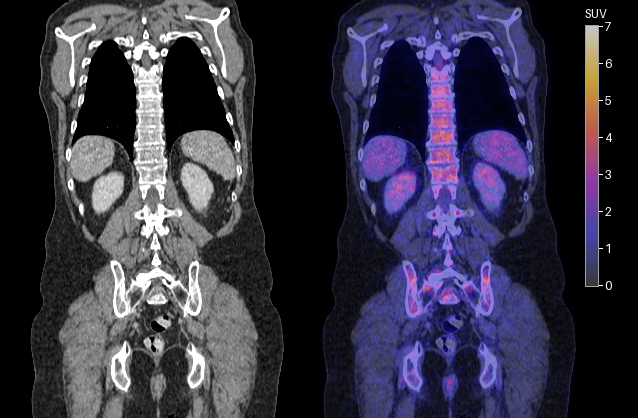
FDG PET/CT, coronal reformat; CT on the left, PET fused with CT on the right.
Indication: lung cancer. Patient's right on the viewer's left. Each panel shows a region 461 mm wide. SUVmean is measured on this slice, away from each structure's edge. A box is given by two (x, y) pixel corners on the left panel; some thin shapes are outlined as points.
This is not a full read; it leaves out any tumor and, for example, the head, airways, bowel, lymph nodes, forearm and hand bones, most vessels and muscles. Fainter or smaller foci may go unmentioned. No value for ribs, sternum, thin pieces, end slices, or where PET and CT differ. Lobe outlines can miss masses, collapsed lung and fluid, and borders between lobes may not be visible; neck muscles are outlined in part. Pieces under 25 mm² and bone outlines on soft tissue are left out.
The plane lies in the back part of the trunk.
Outlined structures:
- Left kidney: (181, 163)-(213, 211); SUVmean 2.1, similar to the liver
- Right kidney: (92, 172)-(123, 213); SUVmean 2.3, above the liver
- Liver: (71, 137)-(114, 181); SUVmean 1.9
- Left lower lobe: (163, 37)-(233, 149); SUVmean 0.4, well below the liver
- Right lower lobe: (73, 54)-(134, 158); SUVmean 0.3, well below the liver
- Right upper lobe: (89, 41)-(121, 68); SUVmean 0.4, well below the liver
- Spleen: (181, 131)-(235, 179); SUVmean 2.1, similar to the liver
- Left deep back muscles: (162, 227)-(196, 269) and (148, 13)-(166, 42); SUVmean 0.9
- Right deep back muscles: (120, 236)-(147, 273) and (122, 17)-(142, 42); SUVmean 0.8
- Left gluteus maximus: (209, 283)-(253, 417); SUVmean 0.7
- Right gluteus maximus: (62, 292)-(103, 417); SUVmean 0.7
- Left gluteus medius: (200, 264)-(218, 306); SUVmean 1.1
- Right gluteus medius: (94, 264)-(113, 316); SUVmean 1.0
- Left psoas: (167, 180)-(178, 203)
- Right psoas: (125, 186)-(138, 213); SUVmean 1.2
- Left ilium: (186, 261)-(200, 314); SUVmean 2.2
- Left hip bone: (187, 343)-(203, 387); SUVmean 1.5
- Right hip bone: (111, 341)-(129, 391); SUVmean 1.6
- Right ilium: (110, 261)-(127, 316); SUVmean 2.3
- Sacrum: (125, 279)-(150, 312) and (163, 279)-(188, 312) and (146, 291)-(166, 303); SUVmean 1.9
- Left scapula: outline (224, 7) (228, 9) (227, 16) (217, 24) (216, 35) (224, 56) (225, 78) (221, 72) (223, 58) (215, 38) (213, 26) (208, 21) (185, 18) (185, 15) (191, 15) (199, 19) (213, 21) (218, 18); SUVmean 1.3
- Right scapula: outline (92, 24) (94, 24) (95, 26) (94, 29) (85, 31) (81, 35) (76, 36) (72, 41) (73, 83) (71, 85) (69, 76) (71, 66) (71, 47) (65, 38) (61, 38) (60, 36) (56, 35) (55, 30) (56, 28) (59, 28) (65, 36) (75, 36) (80, 32) (84, 32)
- Vertebrae (parts of 16 levels): (142, 17)-(145, 23) and (143, 30)-(147, 38) and (159, 34)-(164, 42) and (126, 36)-(155, 51) and (134, 51)-(141, 59) and (148, 51)-(158, 59) and (136, 66)-(158, 83) and (139, 84)-(161, 96) and (136, 97)-(162, 111) and (136, 114)-(162, 126) and (134, 129)-(164, 145) and (134, 146)-(166, 164) and (136, 165)-(166, 183) and (140, 186)-(150, 198) and (155, 186)-(163, 198) and outline (158, 204) (162, 204) (167, 210) (178, 208) (180, 215) (164, 216) (161, 221) (163, 233) (160, 235) (153, 224) (152, 230) (146, 237) (146, 221) (144, 218) (135, 216) (135, 214) (145, 206) (148, 214) (156, 214) (158, 216) and (141, 225)-(144, 235) and (165, 225)-(168, 233) and (151, 234)-(159, 248) and (151, 253)-(159, 265) and (139, 268)-(172, 280); SUVmean 3.0
- Right ribs: (116, 37)-(126, 46) and (88, 41)-(100, 50) and (124, 51)-(130, 57) and (82, 58)-(89, 68) and (132, 64)-(136, 72) and (79, 75)-(86, 85) and (78, 96)-(83, 106) and (71, 120)-(75, 134) and (66, 150)-(70, 160) and (68, 180)-(72, 188) and (79, 204)-(82, 213)
- Left ribs: (166, 32)-(201, 40) and (201, 47)-(210, 55) and (160, 49)-(166, 55) and (157, 62)-(161, 72) and (209, 64)-(216, 74) and (217, 86)-(223, 98) and (226, 112)-(232, 125) and (235, 141)-(239, 151) and (237, 167)-(241, 175) and (232, 193)-(236, 200)